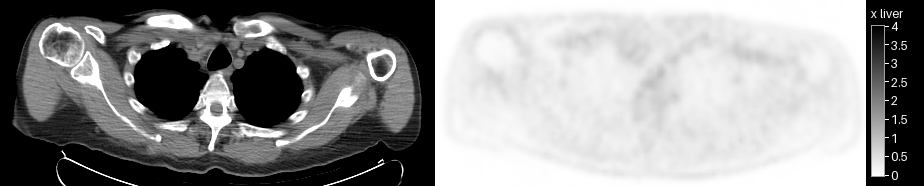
[18F]FDG PET/CT, transverse slice; CT on the left, PET in inverted gray scale on the right.
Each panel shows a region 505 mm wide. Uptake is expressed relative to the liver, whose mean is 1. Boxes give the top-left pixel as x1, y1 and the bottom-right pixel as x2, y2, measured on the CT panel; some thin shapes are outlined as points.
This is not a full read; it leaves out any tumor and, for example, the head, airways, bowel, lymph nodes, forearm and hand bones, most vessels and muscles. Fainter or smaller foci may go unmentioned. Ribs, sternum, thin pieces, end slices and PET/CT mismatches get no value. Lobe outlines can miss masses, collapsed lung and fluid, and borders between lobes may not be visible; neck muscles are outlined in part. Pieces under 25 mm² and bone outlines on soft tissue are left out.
The slice passes through the chest.
Anatomy and uptake:
Left upper lobe: x1=236 y1=49 x2=301 y2=126; mean uptake 0.2 times the liver's
Right upper lobe: x1=136 y1=45 x2=206 y2=119; mean uptake 0.2 times the liver's
Left thyroid lobe: x1=225 y1=38 x2=239 y2=48
Right thyroid lobe: x1=207 y1=34 x2=218 y2=41
Left deep back muscles: x1=219 y1=126 x2=237 y2=148; mean uptake 0.4 times the liver's
Right deep back muscles: x1=187 y1=122 x2=210 y2=146; mean uptake 0.3 times the liver's
Left clavicle: x1=242 y1=21 x2=273 y2=36; mean uptake 0.4 times the liver's
Right clavicle: x1=148 y1=15 x2=190 y2=27; mean uptake 0.4 times the liver's
Left humerus: x1=367 y1=49 x2=395 y2=80; mean uptake 0.2 times the liver's
Right humerus: x1=39 y1=23 x2=84 y2=67; mean uptake 0.1 times the liver's
Left scapula: outline 352,85 357,96 351,104 336,107 324,124 300,139 288,144 277,144 278,139 296,137 322,122 343,88
Right scapula: outline 86,51 98,63 104,92 115,109 147,134 158,134 159,139 151,139 137,132 114,111 98,88 73,77 71,69 and x1=86 y1=26 x2=104 y2=42; mean uptake 0.4 times the liver's
Vertebrae (parts of two levels): x1=203 y1=75 x2=228 y2=97 and outline 219,98 226,99 225,107 230,121 219,129 210,150 208,147 212,129 200,118 200,112 205,108 207,99; mean uptake 0.8 times the liver's
Right ribs: x1=151 y1=41 x2=168 y2=49 and x1=129 y1=52 x2=139 y2=63 and x1=126 y1=74 x2=133 y2=85 and x1=195 y1=96 x2=203 y2=108 and x1=131 y1=99 x2=145 y2=113 and x1=165 y1=122 x2=182 y2=130
Left ribs: x1=268 y1=42 x2=284 y2=53 and x1=297 y1=68 x2=307 y2=78 and x1=302 y1=91 x2=310 y2=101 and x1=230 y1=97 x2=236 y2=109 and x1=290 y1=111 x2=305 y2=122 and x1=243 y1=126 x2=279 y2=136